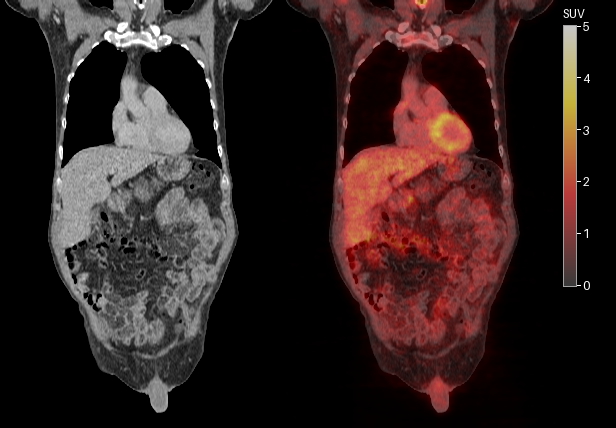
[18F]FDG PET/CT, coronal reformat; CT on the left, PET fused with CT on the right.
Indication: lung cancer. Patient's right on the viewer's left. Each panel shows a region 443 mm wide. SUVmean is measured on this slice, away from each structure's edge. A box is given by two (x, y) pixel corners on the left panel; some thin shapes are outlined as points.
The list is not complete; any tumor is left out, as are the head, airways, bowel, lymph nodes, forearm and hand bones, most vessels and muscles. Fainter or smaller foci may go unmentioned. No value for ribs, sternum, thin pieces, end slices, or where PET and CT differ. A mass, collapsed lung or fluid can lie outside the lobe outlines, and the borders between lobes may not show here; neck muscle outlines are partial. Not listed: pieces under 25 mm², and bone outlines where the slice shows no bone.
The plane lies in the front part of the trunk.
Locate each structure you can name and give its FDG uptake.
| Structure | Location | Uptake |
|---|---|---|
| gallbladder | (90, 206)-(99, 222) | - |
| liver | (59, 146)-(163, 247) | SUVmean 2.1 |
| left lower lobe | (196, 145)-(220, 166) | - |
| right lower lobe | (62, 135)-(111, 164) | SUVmean 0.2, well below the liver |
| right middle lobe | (64, 99)-(116, 140) | SUVmean 0.2, well below the liver |
| left upper lobe | (142, 45)-(216, 149) | SUVmean 0.2, well below the liver |
| right upper lobe | (68, 43)-(125, 104) | SUVmean 0.2, well below the liver |
| pancreas | (145, 184)-(147, 187) | - |
| stomach | (156, 156)-(189, 181) and (135, 182)-(150, 198) and (153, 178)-(161, 187) and (127, 193)-(129, 196) | SUVmean 1.3, below the liver |
| myocardium | (147, 113)-(192, 153) | SUVmean 2.9, above the liver |
| right atrium | (109, 101)-(131, 145) | SUVmean 1.2, below the liver |
| left ventricle | (160, 120)-(186, 149) | SUVmean 2.0, similar to the liver |
| right ventricle | (126, 122)-(155, 151) | SUVmean 1.5, below the liver |
| aorta | (121, 75)-(146, 119) | SUVmean 1.4, below the liver |
| portal and splenic vein | (109, 169)-(115, 174) | - |
| main pulmonary artery | (141, 86)-(166, 115) | SUVmean 1.5, below the liver |
| left clavicle | (151, 26)-(158, 37) | - |
| right clavicle | (117, 23)-(127, 31) | - |
| sternum | (118, 32)-(156, 50) | - |
| right ribs | (92, 43)-(97, 48) and (77, 60)-(82, 65) and (67, 73)-(73, 82) and (65, 94)-(68, 102) and (62, 118)-(65, 129) and (59, 146)-(61, 159) and (57, 178)-(59, 181) | - |
| left ribs | (182, 45)-(188, 50) and (198, 60)-(203, 67) and (205, 79)-(209, 87) and (210, 99)-(214, 108) and (214, 120)-(216, 130) and (217, 146)-(221, 155) and (222, 175)-(228, 183) | - |
Focal uptake in the lower neck, near the midline, at (137, 0)-(144, 3): peak SUV 3.0 in this picture.